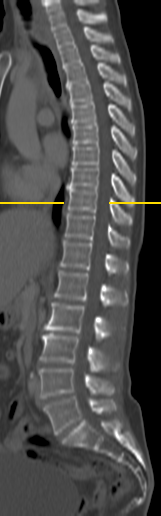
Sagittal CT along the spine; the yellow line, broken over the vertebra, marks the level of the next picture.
The line crosses the T10 vertebral body.
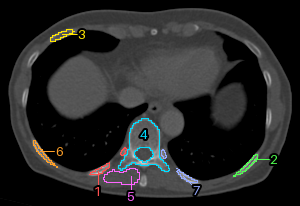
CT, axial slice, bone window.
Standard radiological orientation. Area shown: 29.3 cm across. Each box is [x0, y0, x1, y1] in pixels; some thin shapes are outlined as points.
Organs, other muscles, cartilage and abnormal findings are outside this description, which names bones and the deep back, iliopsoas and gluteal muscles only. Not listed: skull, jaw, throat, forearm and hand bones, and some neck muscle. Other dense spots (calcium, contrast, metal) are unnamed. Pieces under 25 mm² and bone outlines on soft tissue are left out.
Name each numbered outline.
1: right 10th rib
2: left 9th rib
3: right 6th rib
4: T10 vertebra
5: right deep back muscles
6: right 9th rib
7: left 10th rib
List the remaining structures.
Part of T9: [140, 174, 146, 185]
Left 6th rib: [246, 42, 260, 56]
Left 7th rib: [264, 71, 271, 85]
Left 8th rib: [266, 109, 271, 127]
Right 7th rib: [27, 52, 37, 67]
Right 8th rib: [23, 89, 28, 107]
Left deep back muscles: [147, 169, 185, 188]